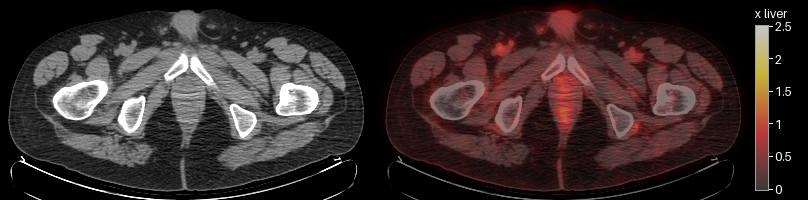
FDG PET/CT, axial view; CT on the left, PET fused with CT on the right.
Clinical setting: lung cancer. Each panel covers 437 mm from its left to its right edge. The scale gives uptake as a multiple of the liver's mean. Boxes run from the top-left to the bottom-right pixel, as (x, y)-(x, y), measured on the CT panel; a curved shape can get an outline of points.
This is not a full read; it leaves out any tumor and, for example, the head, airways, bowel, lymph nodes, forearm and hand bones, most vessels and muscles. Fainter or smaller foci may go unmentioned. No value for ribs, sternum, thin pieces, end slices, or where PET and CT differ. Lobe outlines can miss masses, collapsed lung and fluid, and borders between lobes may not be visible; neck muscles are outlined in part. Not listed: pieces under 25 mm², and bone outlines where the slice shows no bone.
The slice passes through the pelvis.
Structures:
- Left gluteus maximus: (221, 123)-(320, 168); mean uptake 0.3 times the liver's
- Right gluteus maximus: (57, 126)-(150, 164); mean uptake 0.2 times the liver's
- Left iliopsoas: (271, 66)-(289, 84); mean uptake 0.3 times the liver's
- Right iliopsoas: (87, 57)-(107, 75); mean uptake 0.4 times the liver's
- Left ischium: (230, 104)-(256, 138); mean uptake 0.1 times the liver's
- Left pubic bone: (190, 55)-(214, 87)
- Right ischium: (118, 96)-(144, 132); mean uptake 0.2 times the liver's
- Right pubic bone: (165, 53)-(187, 80); mean uptake 0.4 times the liver's
- Left femur: (276, 83)-(318, 115); mean uptake 0.2 times the liver's
- Right femur: (53, 79)-(108, 119); mean uptake 0.2 times the liver's